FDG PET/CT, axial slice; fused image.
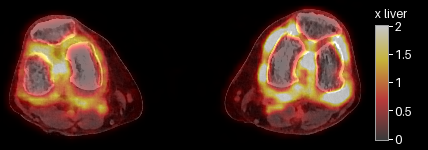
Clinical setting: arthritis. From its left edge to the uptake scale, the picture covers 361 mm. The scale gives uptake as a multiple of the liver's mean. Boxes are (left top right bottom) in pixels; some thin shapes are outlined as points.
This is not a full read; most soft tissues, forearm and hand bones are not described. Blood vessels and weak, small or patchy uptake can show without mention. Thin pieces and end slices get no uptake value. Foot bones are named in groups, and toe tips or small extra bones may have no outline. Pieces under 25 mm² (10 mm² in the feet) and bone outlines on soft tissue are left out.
At or near the knees.
[{"structure": "left femur", "location": "(267 33 311 87) and (313 39 346 93)", "uptake": "mean uptake 0.1 times the liver's"}, {"structure": "right femur", "location": "(64 40 102 91) and (24 49 54 96)", "uptake": "mean uptake 0.1 times the liver's"}, {"structure": "left patella", "location": "(296 13 341 39)", "uptake": "mean uptake 0.1 times the liver's"}, {"structure": "right patella", "location": "(30 17 74 42)", "uptake": "mean uptake 0.2 times the liver's"}]
Increased uptake in the left knee region, next to the left femur covers (257 18 352 113) (peak over 2 x liver, where the scale ends). Increased uptake in the right knee region, next to the right femur covers (17 31 107 114) (peak over 2 x liver, where the scale ends). Blood vessels and other physiologic uptake can look like this, as can disease.